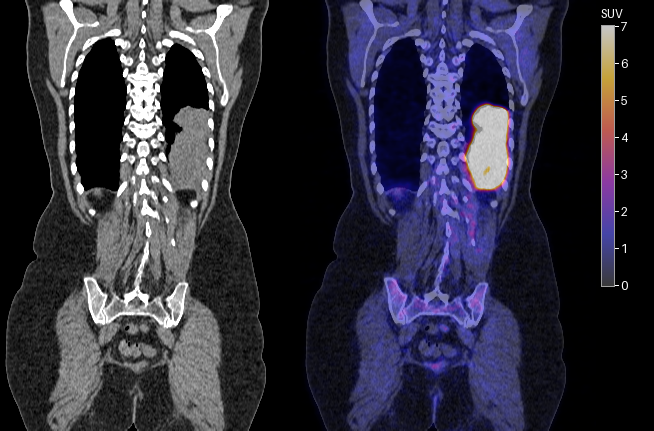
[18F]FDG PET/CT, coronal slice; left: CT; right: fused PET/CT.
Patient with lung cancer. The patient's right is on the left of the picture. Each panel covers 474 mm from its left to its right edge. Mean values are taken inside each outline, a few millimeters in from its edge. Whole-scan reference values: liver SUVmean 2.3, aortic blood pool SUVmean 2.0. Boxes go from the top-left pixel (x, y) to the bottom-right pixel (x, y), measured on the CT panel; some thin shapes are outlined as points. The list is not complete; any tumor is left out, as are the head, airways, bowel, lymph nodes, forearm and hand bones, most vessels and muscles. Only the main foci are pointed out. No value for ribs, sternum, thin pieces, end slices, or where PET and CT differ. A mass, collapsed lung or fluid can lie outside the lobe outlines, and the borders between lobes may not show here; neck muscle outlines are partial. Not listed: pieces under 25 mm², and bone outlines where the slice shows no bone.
The plane lies in the back part of the trunk.
[{"structure": "left lower lobe", "location": "outline (164, 75) (185, 86) (197, 96) (206, 99) (207, 103) (206, 110) (186, 104) (174, 112) (172, 121) (178, 127) (178, 130) (167, 153) (166, 127) (162, 121) (163, 111) (160, 106) (162, 100) (160, 88) and (204, 127) to (206, 147)", "uptake": "SUVmean 0.5, well below the liver"}, {"structure": "right lower lobe", "location": "(74, 64) to (125, 186)", "uptake": "SUVmean 0.5, well below the liver"}, {"structure": "left upper lobe", "location": "(164, 45) to (206, 98)", "uptake": "SUVmean 0.4, well below the liver"}, {"structure": "right upper lobe", "location": "(79, 41) to (118, 74)", "uptake": "SUVmean 0.4, well below the liver"}, {"structure": "left deep back muscles", "location": "(142, 202) to (189, 291) and (145, 0) to (164, 61) and (150, 184) to (164, 194)", "uptake": "SUVmean 0.9"}, {"structure": "right deep back muscles", "location": "(95, 199) to (143, 291) and (121, 0) to (141, 59) and (125, 178) to (138, 198) and (123, 167) to (132, 177)", "uptake": "SUVmean 0.7"}, {"structure": "left gluteus maximus", "location": "(168, 300) to (221, 430)", "uptake": "SUVmean 0.8"}, {"structure": "right gluteus maximus", "location": "(54, 292) to (99, 428)", "uptake": "SUVmean 0.8"}, {"structure": "left gluteus medius", "location": "(187, 292) to (191, 299)"}, {"structure": "right gluteus medius", "location": "(81, 287) to (85, 295)"}, {"structure": "left ilium", "location": "(166, 283) to (186, 327)", "uptake": "SUVmean 1.8"}, {"structure": "right ilium", "location": "(84, 277) to (106, 323)", "uptake": "SUVmean 1.6"}, {"structure": "sacrum", "location": "(103, 287) to (167, 327)", "uptake": "SUVmean 1.6"}, {"structure": "left scapula", "location": "outline (222, 4) (225, 4) (226, 6) (231, 6) (231, 8) (230, 9) (230, 12) (228, 12) (227, 14) (225, 15) (224, 18) (222, 19) (221, 21) (221, 23) (219, 24) (214, 34) (214, 42) (216, 45) (216, 48) (217, 49) (217, 65) (219, 67) (219, 72) (221, 75) (221, 78) (222, 80) (224, 81) (224, 83) (225, 84) (225, 87) (226, 88) (226, 91) (227, 92) (227, 100) (225, 104) (222, 104) (221, 102) (221, 99) (222, 98) (222, 94) (223, 93) (223, 84) (218, 76) (218, 71) (217, 70) (217, 64) (216, 63) (216, 51) (215, 50) (214, 43) (211, 37) (209, 35) (208, 35) (207, 33) (205, 33) (204, 31) (200, 31) (199, 33) (194, 33) (193, 31) (188, 31) (188, 30) (189, 30) (190, 28) (192, 28) (193, 30) (200, 30) (201, 29) (201, 26) (202, 26) (202, 29) (203, 30) (206, 30) (208, 26) (211, 26) (212, 24) (214, 23) (214, 21) (217, 16) (217, 7) (218, 6) (221, 6)", "uptake": "SUVmean 0.9"}, {"structure": "right scapula", "location": "outline (60, 0) (70, 0) (76, 21) (89, 21) (90, 24) (95, 22) (92, 27) (91, 25) (81, 25) (77, 28) (67, 49) (62, 85) (65, 51) (74, 33) (74, 26) (60, 5)", "uptake": "SUVmean 1.0"}, {"structure": "vertebrae (parts of 18 levels)", "location": "(142, 0) to (147, 5) and (142, 11) to (144, 18) and (142, 26) to (144, 33) and (140, 39) to (143, 48) and (125, 41) to (128, 48) and (156, 43) to (159, 48) and (140, 51) to (143, 61) and (125, 56) to (131, 65) and (153, 56) to (159, 65) and (137, 64) to (146, 74) and (126, 73) to (159, 89) and (129, 88) to (155, 104) and (129, 105) to (155, 121) and (128, 122) to (158, 138) and (126, 139) to (134, 147) and (151, 139) to (159, 147) and (138, 142) to (148, 156) and (128, 156) to (133, 164) and (152, 157) to (158, 164) and (137, 159) to (147, 173) and (152, 176) to (157, 183) and (130, 178) to (134, 185) and (140, 180) to (147, 192) and (152, 191) to (156, 201) and (133, 193) to (134, 203) and (164, 197) to (166, 201) and (142, 199) to (153, 215) and (154, 212) to (157, 218) and (146, 223) to (150, 235) and (171, 240) to (174, 243) and (143, 242) to (147, 258) and (138, 259) to (143, 273) and (134, 274) to (141, 284)", "uptake": "SUVmean 1.3"}, {"structure": "right ribs", "location": "outline (109, 30) (118, 30) (119, 33) (117, 36) (113, 36) (112, 35) (107, 35) (106, 36) (100, 36) (99, 37) (99, 38) (97, 38) (96, 39) (96, 40) (95, 40) (94, 41) (94, 42) (92, 42) (91, 43) (91, 44) (88, 44) (87, 45) (86, 48) (85, 48) (84, 49) (84, 50) (83, 50) (83, 47) (84, 46) (84, 45) (86, 42) (86, 41) (87, 41) (88, 40) (88, 39) (91, 39) (92, 38) (92, 37) (99, 37) (100, 36) (104, 36) (105, 35) (105, 34) (106, 34) (107, 33) (107, 32) (108, 32) (109, 31) and (114, 39) to (123, 46) and (76, 54) to (84, 65) and (120, 54) to (125, 63) and (123, 69) to (127, 78) and (72, 71) to (77, 81) and (126, 84) to (130, 93) and (69, 88) to (73, 98) and (126, 101) to (130, 110) and (69, 105) to (73, 115) and (125, 116) to (128, 125) and (70, 122) to (73, 132) and (123, 135) to (128, 140) and (70, 141) to (75, 153) and (120, 154) to (126, 162) and (72, 163) to (75, 173) and (116, 182) to (125, 196) and (78, 184) to (83, 192) and (90, 208) to (94, 213)"}, {"structure": "left ribs", "location": "(170, 32) to (193, 44) and (162, 39) to (172, 46) and (191, 49) to (202, 59) and (159, 54) to (164, 61) and (201, 67) to (208, 76) and (157, 67) to (162, 78) and (206, 82) to (212, 95) and (154, 82) to (159, 91) and (208, 99) to (213, 110) and (154, 101) to (159, 108) and (156, 116) to (161, 125) and (208, 118) to (212, 130) and (157, 133) to (163, 140) and (208, 139) to (212, 151) and (159, 152) to (165, 160) and (206, 157) to (211, 168) and (201, 180) to (206, 188) and (162, 180) to (171, 190) and (190, 201) to (195, 205)"}]
Increased uptake in the chest, left of the midline, next to the left lower lobe covers (164, 103) to (208, 190) (peak above SUV 7, the top of the scale).